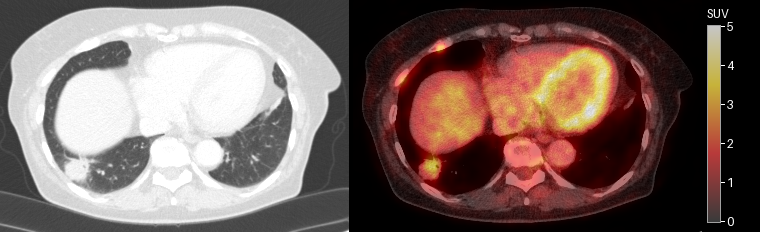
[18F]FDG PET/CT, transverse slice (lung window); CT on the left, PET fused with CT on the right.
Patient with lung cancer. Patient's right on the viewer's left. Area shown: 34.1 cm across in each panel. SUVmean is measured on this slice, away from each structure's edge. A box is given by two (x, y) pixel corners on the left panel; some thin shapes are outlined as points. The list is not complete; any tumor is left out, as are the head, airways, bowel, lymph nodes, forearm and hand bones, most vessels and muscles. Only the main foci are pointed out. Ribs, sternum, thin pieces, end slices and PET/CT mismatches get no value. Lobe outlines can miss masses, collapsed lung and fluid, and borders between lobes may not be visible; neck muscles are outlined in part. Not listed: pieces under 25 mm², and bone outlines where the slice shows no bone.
Level of the lung bases and upper abdomen.
Anatomy and uptake:
Liver: (56, 70)-(132, 153); SUVmean 2.4
Left lower lobe: (209, 94)-(291, 187); SUVmean 0.5
Right lower lobe: (76, 136)-(157, 193) and (43, 86)-(69, 173); SUVmean 0.4
Right middle lobe: outline (115, 40) (122, 40) (128, 46) (129, 56) (125, 64) (80, 70) (65, 84) (47, 90) (70, 57); SUVmean 0.5
Left upper lobe: (272, 63)-(286, 93)
Myocardium: outline (233, 48) (248, 48) (262, 57) (266, 70) (265, 87) (248, 118) (228, 129) (213, 129) (193, 112) (187, 96) (207, 68); SUVmean 3.5
Right atrium: (132, 76)-(182, 124); SUVmean 2.4
Left ventricle: (201, 54)-(259, 116); SUVmean 2.9
Right ventricle: (149, 42)-(234, 99); SUVmean 2.0
Aorta: (195, 140)-(222, 165); SUVmean 1.9
Inferior vena cava: (140, 117)-(169, 135)
Left deep back muscles: (178, 185)-(226, 207); SUVmean 1.0
Right deep back muscles: (123, 187)-(168, 206); SUVmean 0.8
Sternum: (158, 34)-(176, 40)
Vertebrae (parts of two levels): (152, 146)-(189, 165) and (180, 170)-(189, 176) and (153, 173)-(162, 176) and (153, 176)-(191, 192)
Right ribs: (76, 39)-(97, 52) and (43, 70)-(54, 84) and (36, 105)-(43, 122) and (43, 142)-(52, 165) and (132, 177)-(144, 188) and (67, 183)-(105, 201)
Left ribs: (240, 31)-(257, 42) and (278, 59)-(289, 75) and (289, 94)-(297, 109) and (289, 130)-(294, 149) and (192, 164)-(220, 188) and (241, 171)-(280, 196)